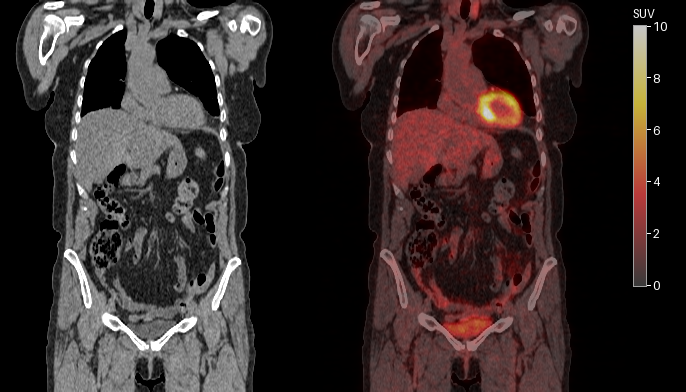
FDG PET/CT, coronal view; CT on the left, PET fused with CT on the right.
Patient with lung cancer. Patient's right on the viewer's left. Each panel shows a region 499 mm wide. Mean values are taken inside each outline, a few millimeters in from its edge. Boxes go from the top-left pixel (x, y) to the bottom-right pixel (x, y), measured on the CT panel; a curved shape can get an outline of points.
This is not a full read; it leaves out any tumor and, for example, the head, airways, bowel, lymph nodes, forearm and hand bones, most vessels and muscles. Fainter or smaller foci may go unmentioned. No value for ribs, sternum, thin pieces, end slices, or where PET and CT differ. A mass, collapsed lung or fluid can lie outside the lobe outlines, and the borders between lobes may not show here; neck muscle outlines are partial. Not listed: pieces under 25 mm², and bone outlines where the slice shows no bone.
The plane lies in the front part of the trunk.
[{"structure": "bladder", "location": "(129, 319) to (174, 338)", "uptake": "SUV up to 4.9 here"}, {"structure": "gallbladder", "location": "(96, 180) to (101, 183)"}, {"structure": "liver", "location": "(76, 109) to (179, 190)", "uptake": "mean SUV 2.2"}, {"structure": "middle lobe of the right lung", "location": "(80, 94) to (121, 115)", "uptake": "mean SUV 0.7"}, {"structure": "upper lobe of the left lung", "location": "(157, 36) to (218, 115)", "uptake": "mean SUV 0.5"}, {"structure": "upper lobe of the right lung", "location": "(83, 30) to (126, 95)", "uptake": "mean SUV 0.4"}, {"structure": "pancreas", "location": "(136, 165) to (159, 185)", "uptake": "mean SUV 1.3"}, {"structure": "stomach with its contents", "location": "(166, 144) to (187, 177)", "uptake": "mean SUV 2.1"}, {"structure": "left lobe of the thyroid", "location": "(153, 0) to (162, 18)"}, {"structure": "right lobe of the thyroid", "location": "(139, 0) to (143, 18)"}, {"structure": "heart muscle", "location": "outline (175, 92) (189, 94) (199, 101) (203, 111) (203, 125) (201, 127) (194, 130) (183, 130) (182, 128) (169, 127) (161, 119) (157, 112) (157, 107) (163, 106) (164, 101) (162, 98) (164, 96)", "uptake": "mean SUV 4.9"}, {"structure": "right atrium", "location": "(121, 92) to (146, 119)", "uptake": "mean SUV 1.8"}, {"structure": "left ventricle", "location": "(167, 98) to (199, 125) and (157, 99) to (163, 106)", "uptake": "mean SUV 4.6"}, {"structure": "right ventricle", "location": "(145, 109) to (168, 127)", "uptake": "mean SUV 1.6"}, {"structure": "aorta", "location": "(127, 43) to (156, 106)", "uptake": "mean SUV 1.6"}, {"structure": "left external iliac or femoral artery", "location": "(191, 300) to (195, 307)"}, {"structure": "right external iliac artery", "location": "(108, 296) to (114, 301)"}, {"structure": "left external iliac or femoral vein", "location": "(188, 304) to (194, 314)"}, {"structure": "right external iliac or femoral vein", "location": "(108, 302) to (114, 312)"}, {"structure": "pulmonary artery", "location": "(148, 66) to (168, 91)", "uptake": "mean SUV 1.6"}, {"structure": "left gluteus medius", "location": "(233, 278) to (240, 308)"}, {"structure": "right gluteus medius", "location": "(58, 272) to (70, 318)", "uptake": "mean SUV 0.7"}, {"structure": "left gluteus minimus", "location": "(222, 276) to (235, 314)", "uptake": "mean SUV 0.8"}, {"structure": "right gluteus minimus", "location": "(69, 263) to (79, 308)", "uptake": "mean SUV 0.7"}, {"structure": "left iliopsoas muscle", "location": "(195, 276) to (221, 350)", "uptake": "mean SUV 0.8"}, {"structure": "right iliopsoas muscle", "location": "(87, 278) to (107, 314) and (80, 328) to (95, 352)", "uptake": "mean SUV 0.9"}, {"structure": "left pelvic bone", "location": "outline (186, 317) (196, 317) (195, 322) (189, 329) (174, 331) (159, 350) (152, 350) (152, 341) (163, 336) (169, 328)", "uptake": "mean SUV 1.3"}, {"structure": "left iliac bone", "location": "outline (232, 257) (238, 257) (240, 263) (229, 272) (225, 288) (214, 310) (212, 308) (214, 294) (218, 290) (227, 264)", "uptake": "mean SUV 1.0"}, {"structure": "right iliac bone", "location": "outline (68, 248) (73, 249) (76, 253) (76, 258) (86, 279) (90, 294) (90, 307) (85, 307) (84, 305) (80, 278) (74, 264) (63, 254) (65, 249)", "uptake": "mean SUV 1.1"}, {"structure": "right acetabulum and pubis", "location": "outline (103, 313) (109, 313) (117, 317) (136, 338) (147, 345) (147, 348) (140, 350) (126, 331) (108, 327) (102, 320)", "uptake": "mean SUV 1.1"}, {"structure": "left clavicle", "location": "(197, 11) to (216, 20)"}, {"structure": "left humerus", "location": "(240, 13) to (259, 35)", "uptake": "mean SUV 0.8"}, {"structure": "right humerus", "location": "(38, 13) to (64, 65)", "uptake": "mean SUV 0.7"}, {"structure": "left scapula", "location": "(229, 21) to (235, 29)"}, {"structure": "right scapula", "location": "(63, 15) to (82, 31) and (44, 2) to (62, 10)", "uptake": "mean SUV 0.9"}, {"structure": "right ribs", "location": "(112, 24) to (121, 33) and (96, 41) to (101, 48) and (85, 60) to (89, 67) and (80, 77) to (84, 87) and (77, 96) to (81, 106) and (76, 113) to (79, 123) and (72, 129) to (76, 140) and (70, 150) to (75, 162) and (77, 184) to (82, 192)"}, {"structure": "left ribs", "location": "(177, 30) to (187, 37) and (197, 43) to (203, 50) and (209, 60) to (213, 68) and (214, 75) to (218, 85) and (218, 94) to (221, 104) and (220, 111) to (224, 121) and (220, 129) to (225, 140) and (225, 152) to (228, 164)"}]
A focus of increased uptake lies in the left lobe of the thyroid, at (157, 4) to (160, 12); SUV up to 3.5 here.